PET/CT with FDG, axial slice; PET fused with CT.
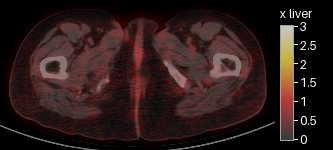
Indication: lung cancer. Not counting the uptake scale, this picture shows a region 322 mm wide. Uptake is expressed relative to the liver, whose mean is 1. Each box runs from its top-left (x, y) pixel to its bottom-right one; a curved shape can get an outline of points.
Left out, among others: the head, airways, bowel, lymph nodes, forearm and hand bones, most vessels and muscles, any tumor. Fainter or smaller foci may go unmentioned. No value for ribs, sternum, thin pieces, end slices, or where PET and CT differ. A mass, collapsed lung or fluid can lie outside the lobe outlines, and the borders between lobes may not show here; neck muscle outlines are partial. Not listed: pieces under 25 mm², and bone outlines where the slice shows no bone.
Pelvic level.
On this slice:
Left gluteus maximus: (178, 82) to (233, 116); mean uptake 0.2 times the liver's
Right gluteus maximus: (35, 82) to (97, 116); mean uptake 0.2 times the liver's
Left inferior pubic (ischiopubic) ramus and ischium: outline (164, 60) (168, 61) (185, 78) (183, 87) (179, 85) (170, 74)
Right inferior pubic (ischiopubic) ramus and ischium: (97, 78) to (107, 90)
Left femur: (210, 53) to (241, 77); mean uptake 0.2 times the liver's
Right femur: (39, 56) to (67, 80); mean uptake 0.2 times the liver's